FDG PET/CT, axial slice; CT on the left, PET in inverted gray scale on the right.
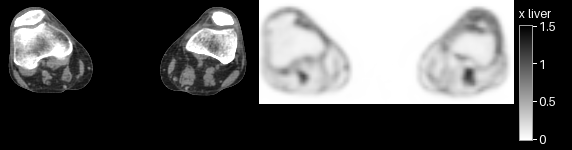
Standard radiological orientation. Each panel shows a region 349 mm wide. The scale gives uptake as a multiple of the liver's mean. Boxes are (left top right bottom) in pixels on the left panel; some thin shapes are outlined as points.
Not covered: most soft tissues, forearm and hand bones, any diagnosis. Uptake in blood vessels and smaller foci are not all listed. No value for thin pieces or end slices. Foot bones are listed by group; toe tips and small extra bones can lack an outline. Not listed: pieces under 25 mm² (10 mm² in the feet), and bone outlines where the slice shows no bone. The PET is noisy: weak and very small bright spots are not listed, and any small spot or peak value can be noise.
Level of the knees.
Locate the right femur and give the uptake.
At (14 23 71 69); mean uptake 0.2 times the liver's.
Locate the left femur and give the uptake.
At (186 28 236 63); mean uptake 0.2 times the liver's.
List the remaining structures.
Left patella: (212 11 233 25); mean uptake 0.7 times the liver's
Right patella: (15 10 44 26); mean uptake 0.2 times the liver's